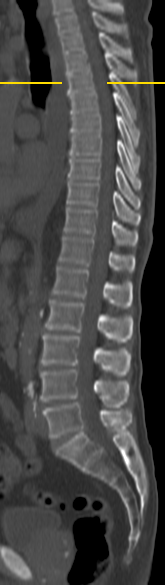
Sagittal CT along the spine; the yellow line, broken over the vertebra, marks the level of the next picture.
The slice is at T5.
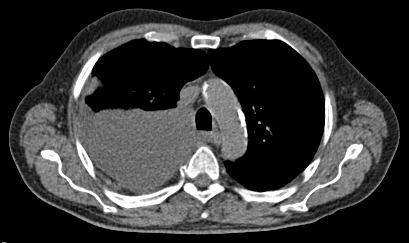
Transverse CT slice, soft-tissue window.
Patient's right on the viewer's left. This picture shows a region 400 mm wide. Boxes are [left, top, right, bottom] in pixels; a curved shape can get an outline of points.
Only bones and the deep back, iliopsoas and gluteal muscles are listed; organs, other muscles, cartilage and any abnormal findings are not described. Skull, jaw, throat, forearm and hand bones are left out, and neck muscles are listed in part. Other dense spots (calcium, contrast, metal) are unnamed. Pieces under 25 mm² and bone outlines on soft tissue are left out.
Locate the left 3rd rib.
At [257, 31, 298, 52].
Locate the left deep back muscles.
At [209, 196, 244, 218].
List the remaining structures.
Part of T4: [202, 211, 207, 217]
Right 4th rib: outline 97,53 99,54 98,58 85,77 75,100 74,90 80,74 85,65
Right deep back muscles: [163, 196, 199, 218]
Right 5th rib: [77, 142, 94, 178]
Sternum: [191, 35, 219, 47]
Right 3rd rib: [145, 33, 151, 40]
Right scapula: outline 44,150 53,151 58,155 61,171 76,186 93,192 115,210 105,211 92,194 74,188 60,174 58,164 43,157 41,153
Left 4th rib: [325, 96, 332, 144]
T5 vertebra: [188, 147, 221, 180] and [185, 184, 224, 201]
Left scapula: outline 353,144 361,145 358,154 343,162 340,175 335,181 316,189 307,198 305,210 281,209 283,205 301,202 315,187 331,181 337,175 348,148
Left 5th rib: [303, 159, 318, 181]
Right 6th rib: outline 181,172 184,174 182,185 158,203 126,207 106,193 110,191 128,198 147,196 175,185 181,179
Left 6th rib: [235, 188, 295, 201]